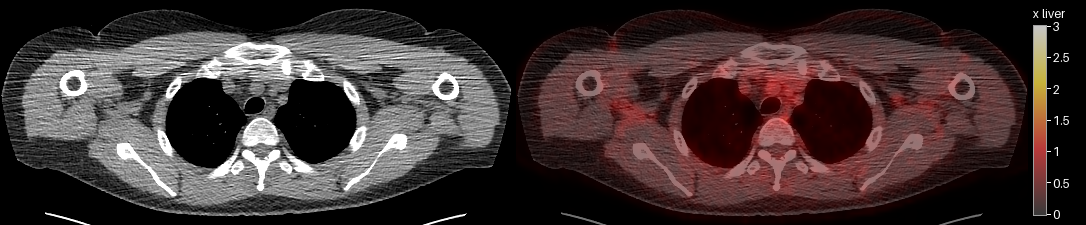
FDG PET/CT, transverse slice; CT on the left, PET fused with CT on the right.
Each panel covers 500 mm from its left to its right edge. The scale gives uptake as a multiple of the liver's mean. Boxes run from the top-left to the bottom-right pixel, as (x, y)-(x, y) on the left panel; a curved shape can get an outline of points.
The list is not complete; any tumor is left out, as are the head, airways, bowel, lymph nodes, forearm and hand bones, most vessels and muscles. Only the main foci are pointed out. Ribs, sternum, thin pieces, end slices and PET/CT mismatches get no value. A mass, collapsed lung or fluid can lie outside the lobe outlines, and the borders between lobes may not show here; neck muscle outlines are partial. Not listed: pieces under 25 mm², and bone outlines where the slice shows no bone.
The slice passes through the chest.
[{"structure": "left upper lobe", "location": "(275, 82)-(354, 160)", "uptake": "mean uptake 0.3 times the liver's"}, {"structure": "right upper lobe", "location": "(167, 82)-(244, 165)", "uptake": "mean uptake 0.3 times the liver's"}, {"structure": "left deep back muscles", "location": "(266, 164)-(293, 189)", "uptake": "mean uptake 0.5 times the liver's"}, {"structure": "right deep back muscles", "location": "(228, 164)-(256, 191)", "uptake": "mean uptake 0.5 times the liver's"}, {"structure": "left clavicle", "location": "(280, 59)-(293, 74)"}, {"structure": "left humerus", "location": "(432, 73)-(458, 99)", "uptake": "mean uptake 0.3 times the liver's"}, {"structure": "right humerus", "location": "(60, 70)-(87, 95)", "uptake": "mean uptake 0.3 times the liver's"}, {"structure": "left scapula", "location": "outline (396, 133) (402, 133) (406, 137) (403, 148) (385, 151) (364, 176) (346, 189) (349, 181) (372, 164)"}, {"structure": "right scapula", "location": "outline (123, 142) (132, 147) (174, 194) (161, 187) (138, 161) (131, 158) (123, 159) (118, 154) (117, 144)"}, {"structure": "sternum", "location": "(228, 43)-(287, 64)"}, {"structure": "vertebrae (parts of two levels)", "location": "(243, 118)-(277, 145) and (243, 150)-(253, 154) and (269, 150)-(279, 156) and outline (277, 153) (279, 153) (279, 156) (271, 160) (263, 172) (262, 188) (258, 189) (260, 173) (257, 166) (243, 155) (253, 155) (255, 160) (268, 160) (269, 157) and (231, 161)-(242, 172) and (280, 161)-(291, 171)", "uptake": "mean uptake 0.6 times the liver's"}, {"structure": "right ribs", "location": "(197, 61)-(217, 77) and (166, 78)-(180, 99) and (158, 130)-(171, 156) and (209, 152)-(237, 177)"}, {"structure": "left ribs", "location": "(303, 61)-(323, 80) and (345, 81)-(359, 103) and (349, 127)-(365, 151) and (288, 156)-(313, 172)"}]